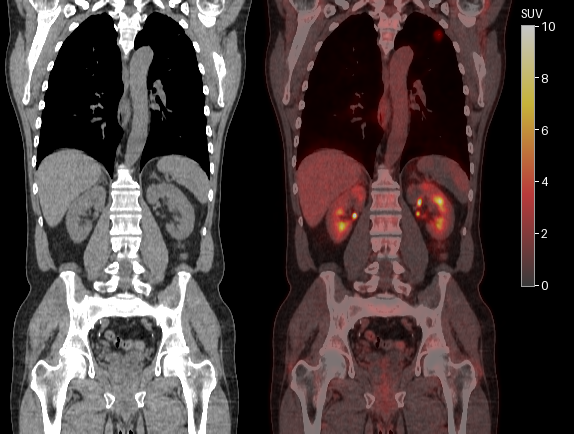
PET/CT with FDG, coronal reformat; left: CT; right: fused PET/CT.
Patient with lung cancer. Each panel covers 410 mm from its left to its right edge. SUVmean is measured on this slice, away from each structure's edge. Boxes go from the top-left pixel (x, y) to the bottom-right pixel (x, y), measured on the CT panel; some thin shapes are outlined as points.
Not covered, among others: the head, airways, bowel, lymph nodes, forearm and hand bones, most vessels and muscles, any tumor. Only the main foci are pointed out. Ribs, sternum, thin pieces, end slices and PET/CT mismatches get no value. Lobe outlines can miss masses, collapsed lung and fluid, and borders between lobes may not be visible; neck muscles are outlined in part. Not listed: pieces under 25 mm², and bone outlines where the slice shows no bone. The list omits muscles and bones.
The plane lies in the back part of the trunk.
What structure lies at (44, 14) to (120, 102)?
Right upper lobe, SUVmean 0.4, well below the liver.
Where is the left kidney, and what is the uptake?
At (146, 182) to (194, 239); SUVmean 2.8, above the liver.
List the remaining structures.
Left lower lobe: (140, 96) to (208, 177) and (147, 73) to (157, 90); SUVmean 0.6, well below the liver
Left upper lobe: (135, 12) to (205, 127); SUVmean 0.3, well below the liver
Left adrenal gland: (150, 171) to (156, 177)
Right adrenal gland: (99, 175) to (107, 183)
Aorta: (126, 47) to (151, 163); SUVmean 1.4, below the liver
Liver: (37, 149) to (100, 225); SUVmean 1.9
Right kidney: (65, 185) to (104, 242); SUVmean 2.8, above the liver
Right lower lobe: (37, 72) to (122, 176); SUVmean 0.6, well below the liver
Spleen: (157, 156) to (207, 202); SUVmean 1.0, below the liver
Pulmonary artery: (158, 86) to (163, 95)
Increased uptake in or close to the left kidney lies at (157, 198) to (161, 205), (172, 196) to (184, 211) and (174, 217) to (182, 230); highest among them: peak above SUV 10, the top of the scale. On PET there is increased uptake at (76, 208) to (82, 214), (76, 220) to (87, 232) and (91, 213) to (96, 218), in or next to the right kidney (brightest of these: peak above SUV 10, the top of the scale).
Focal uptake in the left lung field, in or next to the left upper lobe, at (175, 31) to (180, 37): peak SUV 2.9 in this picture.